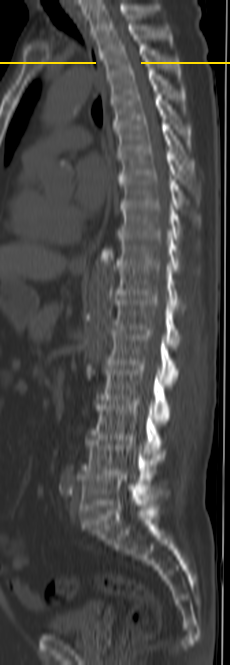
The yellow line on this side view shows where the following axial slice lies.
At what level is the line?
The slice is at T3.
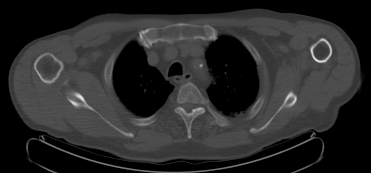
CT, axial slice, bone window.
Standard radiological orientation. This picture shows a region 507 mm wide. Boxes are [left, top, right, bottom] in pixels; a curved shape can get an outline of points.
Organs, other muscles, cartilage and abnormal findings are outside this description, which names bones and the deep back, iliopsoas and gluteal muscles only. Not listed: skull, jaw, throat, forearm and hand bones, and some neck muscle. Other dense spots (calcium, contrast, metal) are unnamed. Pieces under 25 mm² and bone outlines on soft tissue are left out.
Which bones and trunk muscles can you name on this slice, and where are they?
Labeled structures:
T3 vertebra: [177, 83, 203, 103] and outline 178,107 187,113 193,110 203,109 204,111 192,120 190,124 190,137 188,137 188,130 184,120 174,110
Part of T4: [195, 107, 202, 109]
Left 2nd rib: [243, 40, 260, 62]
Left 3rd rib: [248, 97, 262, 118]
Left 4th rib: [210, 110, 227, 125]
Right 2nd rib: [104, 57, 113, 84]
Right 3rd rib: [132, 115, 155, 125]
Sternum: [157, 23, 204, 43]
Left humerus: [310, 38, 331, 62]
Right humerus: [34, 52, 63, 84]
Left scapula: outline 290,91 296,95 293,105 278,112 262,129 255,132 251,131 251,128 259,128 271,118
Right scapula: outline 67,87 71,91 78,92 107,121 132,133 132,136 122,133 85,107 76,107 66,97
Left deep back muscles: [193, 117, 215, 137]
Right deep back muscles: [159, 117, 184, 137]